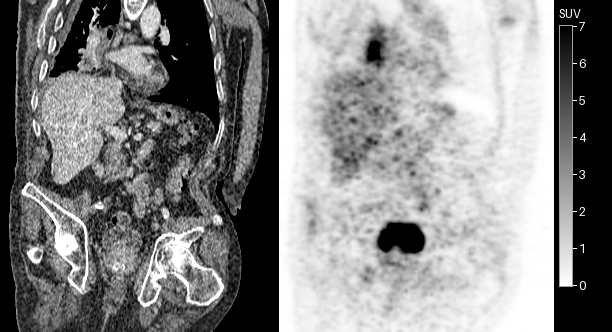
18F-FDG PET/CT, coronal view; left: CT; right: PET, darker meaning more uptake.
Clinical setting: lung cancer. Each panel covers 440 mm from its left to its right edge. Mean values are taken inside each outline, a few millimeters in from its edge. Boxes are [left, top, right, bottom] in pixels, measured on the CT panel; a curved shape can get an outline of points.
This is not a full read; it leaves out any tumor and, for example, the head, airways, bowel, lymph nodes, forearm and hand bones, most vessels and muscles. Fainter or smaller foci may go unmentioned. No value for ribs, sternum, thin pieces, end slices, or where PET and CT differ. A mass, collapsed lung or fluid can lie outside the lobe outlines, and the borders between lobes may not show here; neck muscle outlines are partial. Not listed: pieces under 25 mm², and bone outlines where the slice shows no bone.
The plane lies in the middle of the trunk.
Bladder [102, 225, 140, 248]: peak above the display maximum of SUV 7. Liver, [41, 75, 124, 183], mean SUV 3.3. The lower lobe of the left lung is at outline 202,36 209,38 211,63 210,67 203,63 202,67 196,69 192,77 194,85 191,88 191,98 194,101 200,101 205,107 218,111 216,128 210,116 194,106 148,98 148,96 162,94 163,90 161,88 169,82 170,75 161,61 160,54 165,54 166,56 171,56 172,54 190,56 194,50 193,47 202,40 and [156, 0, 183, 33], mean SUV 0.4, well below the liver. Lower lobe of the right lung: [55, 49, 77, 70] and [100, 8, 119, 23] and [75, 4, 83, 18] and [82, 34, 86, 42] and [49, 69, 52, 74]. Upper lobe of the left lung [163, 0, 207, 55] and [192, 64, 218, 110]: mean SUV 0.3, well below the liver. The upper lobe of the right lung is at outline 83,0 118,0 119,7 98,14 100,10 98,6 92,7 91,5 92,14 89,20 92,20 86,24 86,27 81,26 81,42 77,40 77,48 67,50 65,47 71,42 67,36 73,37 74,34 71,32 78,25 73,23 84,12 82,8. The pancreas is at [107, 139, 125, 170] and [147, 120, 160, 134], mean SUV 2.4, below the liver. The stomach with its contents is at [144, 103, 181, 123], mean SUV 2.6, below the liver. Heart muscle: [147, 73, 163, 87]. The left atrium is at [112, 47, 148, 76], mean SUV 2.5, below the liver. Aorta [140, 6, 159, 38]: mean SUV 2.0, below the liver. Left iliac or femoral artery at [161, 208, 168, 218]. Right iliac or femoral artery: [93, 201, 106, 207]. The left iliac or femoral vein is at [151, 221, 157, 230]. Right iliac or femoral vein at [90, 206, 96, 213]. The IVC is at [99, 79, 121, 106], mean SUV 2.7, below the liver. Portal or splenic vein, [104, 124, 125, 140] and [134, 133, 143, 140], mean SUV 3.2, similar to the liver. Pulmonary artery: [164, 34, 168, 42]. The left gluteus maximus is at [156, 311, 194, 331], mean SUV 0.4. Right gluteus maximus, [34, 278, 78, 327], mean SUV 0.7. Left gluteus medius, [211, 238, 225, 260], mean SUV 1.3. Right gluteus medius [22, 204, 39, 247]: mean SUV 2.0. Left gluteus minimus [200, 234, 216, 262]: mean SUV 1.2. Right gluteus minimus, [31, 201, 54, 248], mean SUV 1.2. Left iliopsoas muscle, [163, 214, 210, 232], mean SUV 1.4. Right iliopsoas muscle [41, 188, 89, 218]: mean SUV 1.5. The left pelvic bone is at outline 192,227 202,227 202,232 190,242 188,248 175,245 157,255 155,260 162,266 165,275 157,279 159,290 155,301 144,307 140,303 138,296 158,236 163,233 184,233 and [212, 214, 221, 224], mean SUV 1.5. Right pelvic bone outline 27,182 31,182 50,201 59,204 82,221 85,229 87,257 87,273 83,285 85,292 81,293 76,290 67,278 72,266 60,256 55,247 56,225 53,219 40,203 30,196 22,194 21,191: mean SUV 1.3. Left femur [159, 242, 222, 305]: mean SUV 0.8. Right femur [54, 238, 73, 265] and [27, 248, 42, 263]: mean SUV 0.9. Right scapula at outline 53,0 56,0 56,3 55,4 54,7 52,7 50,9 50,10 49,10 48,11 48,12 45,17 45,20 44,21 44,38 42,41 42,44 41,44 40,45 40,46 38,46 38,43 37,42 37,36 38,35 38,28 39,28 40,27 40,24 41,24 42,23 42,21 43,20 43,19 44,19 45,18 45,15 46,14 46,11 47,10 47,9 49,7 49,6 50,6 51,5 51,2 52,2 53,1. The vertebrae (parts of two levels) are at [132, 0, 145, 3] and [123, 0, 144, 20], mean SUV 2.3. The right ribs are at [55, 13, 61, 29] and [48, 38, 54, 52] and [39, 60, 47, 80] and [32, 88, 36, 108] and [32, 120, 38, 132]. Left ribs at [203, 0, 211, 16] and [210, 24, 214, 42] and [214, 54, 220, 70] and [217, 81, 223, 97] and [214, 118, 223, 145].
Increased uptake in the chest, right of the midline covers [86, 28, 107, 67] (peak above the display maximum of SUV 7).